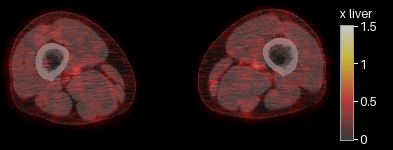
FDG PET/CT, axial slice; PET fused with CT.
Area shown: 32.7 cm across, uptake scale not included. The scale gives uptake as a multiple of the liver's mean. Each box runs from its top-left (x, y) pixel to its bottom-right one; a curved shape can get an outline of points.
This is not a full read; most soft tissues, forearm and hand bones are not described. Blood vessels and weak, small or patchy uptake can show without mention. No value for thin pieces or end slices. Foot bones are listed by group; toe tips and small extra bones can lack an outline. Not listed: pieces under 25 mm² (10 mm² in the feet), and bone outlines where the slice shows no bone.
Thigh level.
Left femur (263, 38) to (297, 75): mean uptake 0.1 times the liver's. The right femur is at (35, 43) to (68, 80), mean uptake 0.1 times the liver's.